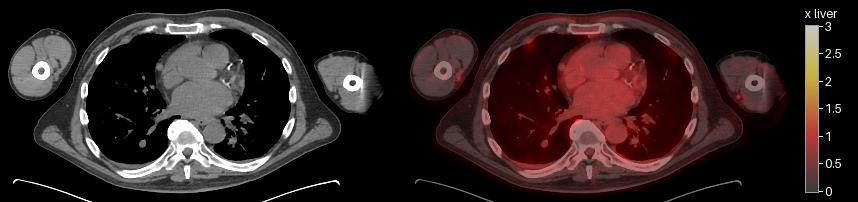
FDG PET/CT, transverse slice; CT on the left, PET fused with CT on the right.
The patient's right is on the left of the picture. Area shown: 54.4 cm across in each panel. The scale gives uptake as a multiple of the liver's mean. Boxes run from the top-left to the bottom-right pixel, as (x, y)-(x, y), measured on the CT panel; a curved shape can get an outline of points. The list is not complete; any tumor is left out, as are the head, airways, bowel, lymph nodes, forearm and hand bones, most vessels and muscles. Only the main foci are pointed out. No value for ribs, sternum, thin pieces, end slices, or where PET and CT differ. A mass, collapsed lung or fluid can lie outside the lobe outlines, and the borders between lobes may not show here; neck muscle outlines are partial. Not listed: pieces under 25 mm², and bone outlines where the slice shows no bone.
Chest.
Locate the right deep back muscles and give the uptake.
At (158, 164)-(183, 179); mean uptake 0.3 times the liver's.
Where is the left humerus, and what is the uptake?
At (343, 75)-(362, 91); mean uptake 0.3 times the liver's.
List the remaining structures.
Right ventricle: (203, 45)-(229, 66); mean uptake 0.8 times the liver's
Left ribs: (252, 33)-(266, 44) and (282, 58)-(291, 72) and (289, 87)-(295, 101) and (283, 118)-(294, 136) and outline (202, 144) (214, 155) (230, 163) (245, 164) (269, 157) (252, 170) (229, 169) (212, 163) (202, 154) (200, 151)
Myocardium: (226, 68)-(245, 89)
Sternum: (167, 23)-(199, 33)
Aorta: (179, 57)-(206, 79) and (203, 120)-(224, 144); mean uptake 0.8 times the liver's
Right ribs: (96, 48)-(107, 64) and (81, 83)-(87, 96) and (80, 110)-(88, 123) and (85, 138)-(99, 157) and outline (171, 143) (174, 152) (159, 169) (137, 177) (124, 177) (117, 172) (147, 167) (160, 158)
Right atrium: (162, 53)-(181, 87); mean uptake 0.9 times the liver's
Right humerus: (32, 61)-(49, 79); mean uptake 0.3 times the liver's
Vertebrae (parts of two levels): (175, 124)-(195, 134) and outline (194, 144) (197, 146) (198, 154) (209, 162) (208, 166) (191, 158) (193, 148) (186, 146) (181, 150) (184, 158) (176, 161) (170, 169) (165, 168) (165, 164) (176, 154) (176, 148) (179, 145) and (185, 165)-(189, 178)
Right middle lobe: (89, 52)-(161, 103); mean uptake 0.3 times the liver's
Right upper lobe: (113, 35)-(182, 60); mean uptake 0.2 times the liver's
Left atrium: (173, 82)-(228, 116); mean uptake 0.9 times the liver's
Left lower lobe: (214, 107)-(286, 161); mean uptake 0.5 times the liver's
Right lower lobe: (87, 94)-(174, 163); mean uptake 0.4 times the liver's
Left upper lobe: (209, 30)-(287, 116); mean uptake 0.3 times the liver's
Left deep back muscles: (191, 163)-(218, 175); mean uptake 0.3 times the liver's